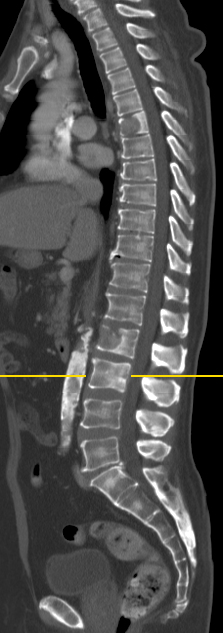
Sagittal CT along the spine; the yellow line, broken over the vertebra, marks the level of the next picture.
The slice is at L3.
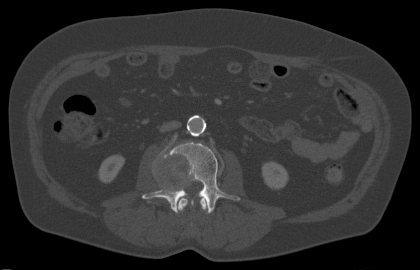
Axial CT, bone window.
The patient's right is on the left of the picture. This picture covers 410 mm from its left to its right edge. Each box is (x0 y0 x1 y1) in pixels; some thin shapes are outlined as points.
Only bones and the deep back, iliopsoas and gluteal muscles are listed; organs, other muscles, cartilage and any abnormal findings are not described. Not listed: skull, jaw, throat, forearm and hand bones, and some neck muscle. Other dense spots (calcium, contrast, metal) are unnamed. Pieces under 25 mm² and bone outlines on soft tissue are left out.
[{"structure": "part of L2", "location": "(178 198 186 210) and (201 198 204 208)"}, {"structure": "L3 vertebra", "location": "(142 143 240 211)"}, {"structure": "left deep back muscles", "location": "(199 203 267 247)"}, {"structure": "right deep back muscles", "location": "(108 203 186 245)"}, {"structure": "left psoas", "location": "(222 152 243 193)"}, {"structure": "right psoas", "location": "(138 147 157 190)"}]